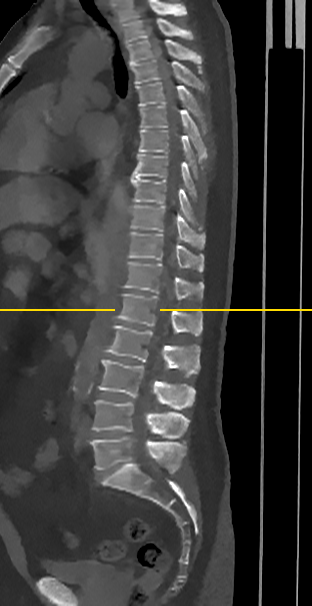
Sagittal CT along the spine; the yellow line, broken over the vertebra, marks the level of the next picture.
The line crosses the L1 vertebral body.
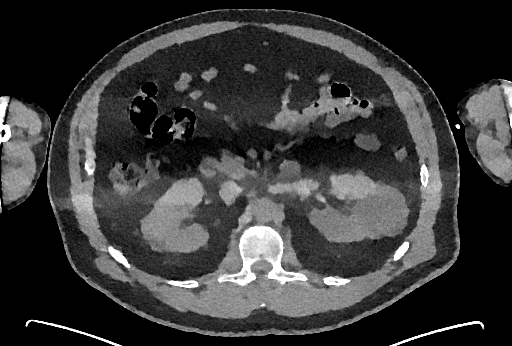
Axial CT, soft-tissue window.
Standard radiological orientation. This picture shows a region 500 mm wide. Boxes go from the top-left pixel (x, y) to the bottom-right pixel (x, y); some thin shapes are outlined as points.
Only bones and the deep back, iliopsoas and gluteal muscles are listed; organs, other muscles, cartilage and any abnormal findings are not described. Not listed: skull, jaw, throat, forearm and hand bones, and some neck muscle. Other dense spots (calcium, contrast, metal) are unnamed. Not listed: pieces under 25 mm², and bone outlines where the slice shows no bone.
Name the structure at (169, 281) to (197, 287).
Right 12th rib.
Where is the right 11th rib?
At (109, 247) to (128, 267).
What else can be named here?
Right psoas: (224, 247) to (237, 267)
Left 11th rib: (394, 242) to (408, 260)
Right 10th rib: (84, 164) to (93, 173)
Left 12th rib: (324, 277) to (348, 284)
Left 10th rib: (420, 165) to (427, 186)
Left deep back muscles: (269, 282) to (364, 313)
Right deep back muscles: (163, 285) to (257, 315)
L1 vertebra: (218, 226) to (306, 281)